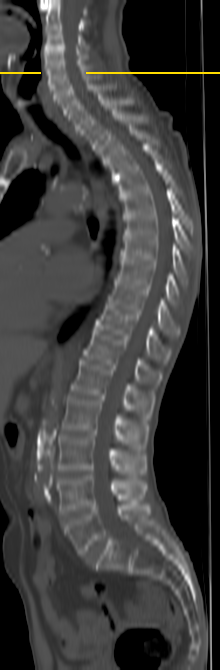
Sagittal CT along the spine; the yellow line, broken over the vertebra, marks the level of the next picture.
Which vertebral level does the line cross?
The line crosses the C5 vertebral body.
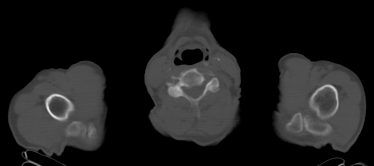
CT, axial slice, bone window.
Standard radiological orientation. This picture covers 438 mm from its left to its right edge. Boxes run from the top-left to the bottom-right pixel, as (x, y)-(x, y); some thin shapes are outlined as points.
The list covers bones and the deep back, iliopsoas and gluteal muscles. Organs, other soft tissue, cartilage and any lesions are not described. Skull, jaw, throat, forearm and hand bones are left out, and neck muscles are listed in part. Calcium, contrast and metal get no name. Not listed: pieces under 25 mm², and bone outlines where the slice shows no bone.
[{"structure": "C5", "location": "(167, 69)-(203, 105)"}, {"structure": "part of C6", "location": "(203, 78)-(218, 95)"}, {"structure": "left clavicle", "location": "(287, 113)-(303, 130)"}, {"structure": "right clavicle", "location": "(89, 127)-(93, 135)"}, {"structure": "left humerus", "location": "(309, 84)-(338, 120)"}, {"structure": "right humerus", "location": "(45, 93)-(73, 121)"}, {"structure": "left scapula", "location": "(303, 114)-(330, 134)"}, {"structure": "right scapula", "location": "(66, 122)-(85, 134)"}]